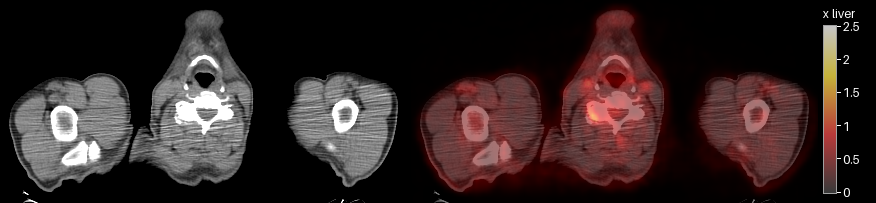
FDG PET/CT, axial slice; CT on the left, PET fused with CT on the right.
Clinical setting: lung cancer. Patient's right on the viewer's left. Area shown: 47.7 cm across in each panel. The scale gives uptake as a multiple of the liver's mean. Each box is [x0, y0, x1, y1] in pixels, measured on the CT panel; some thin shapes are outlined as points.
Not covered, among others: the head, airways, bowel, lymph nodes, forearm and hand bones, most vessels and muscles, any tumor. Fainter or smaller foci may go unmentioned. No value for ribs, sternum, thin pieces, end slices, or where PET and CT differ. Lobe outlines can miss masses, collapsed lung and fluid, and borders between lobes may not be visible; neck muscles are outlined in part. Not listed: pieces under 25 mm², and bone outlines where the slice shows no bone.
Middle of the neck.
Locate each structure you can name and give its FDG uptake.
Right clavicle: [89, 143, 98, 158]. The left humerus is at [332, 99, 357, 132], about 0.4 x liver. Right humerus [51, 105, 77, 141]: about 0.6 x liver. Right scapula [62, 142, 87, 165]: about 0.3 x liver. The cervical vertebra is at [179, 93, 232, 133].